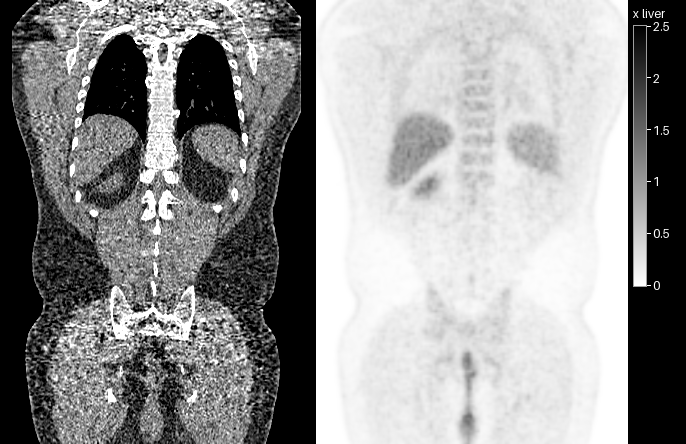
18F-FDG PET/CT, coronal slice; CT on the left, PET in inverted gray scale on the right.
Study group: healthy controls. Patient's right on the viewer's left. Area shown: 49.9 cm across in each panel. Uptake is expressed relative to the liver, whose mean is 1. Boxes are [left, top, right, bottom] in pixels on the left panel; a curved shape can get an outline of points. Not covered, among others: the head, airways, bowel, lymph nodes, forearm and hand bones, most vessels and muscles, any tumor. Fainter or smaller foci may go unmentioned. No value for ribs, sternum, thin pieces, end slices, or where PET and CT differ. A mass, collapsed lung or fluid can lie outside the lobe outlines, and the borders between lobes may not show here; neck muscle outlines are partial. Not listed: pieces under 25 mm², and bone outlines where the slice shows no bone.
The plane lies in the back part of the trunk.
Right kidney, [98, 174, 121, 192], mean uptake 1.1 times the liver's. Liver, [75, 116, 135, 185], mean uptake on this slice 1.0 times the whole liver's mean. Left lower lobe [175, 37, 239, 138]: mean uptake 0.3 times the liver's. Right lower lobe [82, 50, 146, 141]: mean uptake 0.3 times the liver's. Left upper lobe at [203, 37, 218, 46]. Right upper lobe [99, 35, 134, 59]: mean uptake 0.3 times the liver's. The spleen is at [192, 126, 238, 172], mean uptake 0.8 times the liver's. Left deep back muscles [157, 208, 212, 311] and [165, 0, 187, 33]: mean uptake 0.2 times the liver's. Right deep back muscles, [101, 223, 153, 308] and [136, 0, 158, 33], mean uptake 0.2 times the liver's. Left gluteus maximus [183, 303, 250, 443]: mean uptake 0.2 times the liver's. The right gluteus maximus is at [51, 302, 120, 443], mean uptake 0.2 times the liver's. Left ilium, [174, 286, 194, 339], mean uptake 0.4 times the liver's. Left ischium: [186, 390, 196, 402]. Right ilium [110, 286, 130, 337]: mean uptake 0.4 times the liver's. Right ischium at [107, 387, 115, 403]. The sacrum is at outline 152,303 160,314 173,314 180,325 182,339 166,335 169,332 169,325 159,320 153,311 146,317 139,319 133,328 133,335 127,336 125,339 122,337 122,328 132,317 131,314 147,311 151,308 and [140, 322, 163, 335], mean uptake 0.4 times the liver's. Left scapula, outline 214,0 237,0 232,4 232,9 242,21 244,33 256,53 254,72 249,63 249,48 246,37 243,34 242,23 226,6, mean uptake 0.3 times the liver's. Right scapula, outline 78,0 108,0 105,5 88,15 79,29 75,59 68,71 66,56 68,51 76,46 77,29 90,11 84,3, mean uptake 0.3 times the liver's. Vertebrae (parts of 17 levels), [157, 0, 161, 3] and [159, 12, 162, 21] and [157, 25, 168, 36] and [164, 32, 182, 47] and [143, 34, 161, 46] and [151, 47, 159, 66] and [163, 47, 172, 66] and [150, 67, 172, 83] and [149, 84, 172, 97] and [149, 100, 174, 115] and [148, 116, 173, 131] and [146, 133, 175, 150] and [145, 151, 174, 168] and [143, 170, 156, 182] and [163, 170, 171, 182] and [158, 189, 180, 217] and [141, 190, 154, 217] and [141, 208, 146, 220] and [168, 211, 171, 219] and [154, 220, 159, 232] and [154, 242, 157, 255] and [154, 262, 156, 276] and [151, 281, 154, 295], mean uptake 0.5 times the liver's. Right ribs at outline 124,25 131,25 133,27 131,30 118,31 117,33 112,34 102,41 102,38 108,33 108,31 and [133, 35, 142, 43] and [143, 48, 150, 56] and [88, 60, 95, 69] and [147, 63, 150, 71] and [82, 76, 88, 85] and [77, 91, 85, 99] and [76, 103, 82, 112] and [75, 117, 81, 126] and [72, 138, 76, 150] and [69, 164, 73, 176] and [140, 174, 142, 181] and [76, 190, 79, 201] and [90, 211, 96, 216]. Left ribs at [196, 19, 215, 27] and [183, 29, 196, 40] and [222, 41, 231, 50] and [174, 48, 181, 56] and [230, 60, 236, 69] and [172, 62, 176, 71] and [233, 76, 240, 85] and [235, 91, 240, 100] and [238, 110, 243, 121] and [176, 111, 178, 116] and [242, 133, 246, 144] and [240, 160, 245, 172] and [173, 173, 177, 182] and [232, 189, 236, 200] and [214, 205, 220, 211].